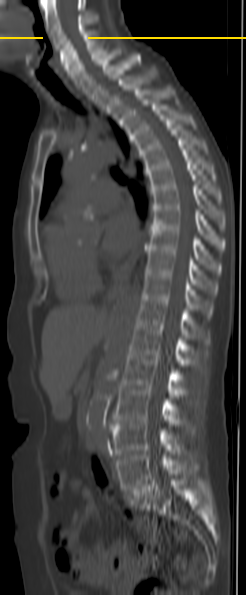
The yellow line on this side view shows where the following axial slice lies.
The line runs through the body of C3.
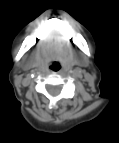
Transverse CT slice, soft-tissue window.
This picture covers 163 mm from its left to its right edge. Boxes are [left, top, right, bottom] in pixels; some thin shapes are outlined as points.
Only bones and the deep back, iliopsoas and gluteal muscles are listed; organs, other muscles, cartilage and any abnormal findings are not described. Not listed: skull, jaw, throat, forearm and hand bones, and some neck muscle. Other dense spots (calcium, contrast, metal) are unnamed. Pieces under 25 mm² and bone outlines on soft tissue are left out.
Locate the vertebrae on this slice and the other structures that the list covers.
Structures:
- C3 vertebra: outline 52,74 73,79 71,82 64,79 62,83 58,84 45,83 44,88 50,96 48,97 36,89 36,79 38,76 43,78
- Part of C4: outline 70,83 74,87 72,96 62,96 56,100 50,108 49,104 51,100 49,98 58,96 63,88